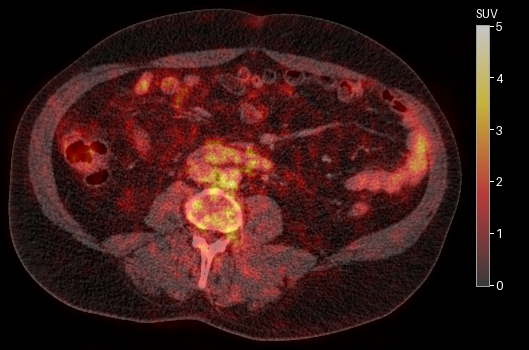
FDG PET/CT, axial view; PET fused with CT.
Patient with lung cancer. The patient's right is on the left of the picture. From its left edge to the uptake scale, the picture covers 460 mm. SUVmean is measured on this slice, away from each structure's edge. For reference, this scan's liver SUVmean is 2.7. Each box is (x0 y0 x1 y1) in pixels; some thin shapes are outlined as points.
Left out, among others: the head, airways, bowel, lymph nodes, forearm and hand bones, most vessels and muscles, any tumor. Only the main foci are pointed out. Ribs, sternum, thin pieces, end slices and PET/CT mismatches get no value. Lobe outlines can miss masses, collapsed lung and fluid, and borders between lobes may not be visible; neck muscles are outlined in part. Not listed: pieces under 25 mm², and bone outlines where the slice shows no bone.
Abdominal level.
Aorta (220 166 240 187): SUVmean 2.8, similar to the liver. Inferior vena cava, (189 163 213 181), SUVmean 2.1, below the liver. Left deep back muscles (212 251 279 304): SUVmean 0.9. Right deep back muscles (129 243 197 295): SUVmean 0.7. Left psoas, (246 196 280 242), SUVmean 1.0. Right psoas, (146 183 185 228), SUVmean 1.0. Vertebra (186 189 242 231) and outline 195,237 204,240 209,246 215,242 227,242 224,250 211,257 204,287 198,285 201,276 201,251 192,244: SUVmean 2.4.